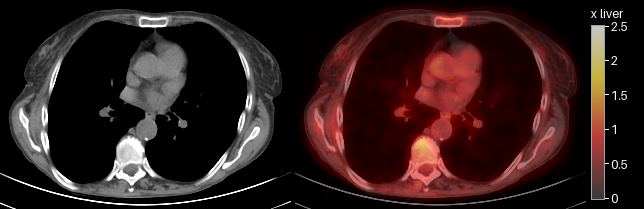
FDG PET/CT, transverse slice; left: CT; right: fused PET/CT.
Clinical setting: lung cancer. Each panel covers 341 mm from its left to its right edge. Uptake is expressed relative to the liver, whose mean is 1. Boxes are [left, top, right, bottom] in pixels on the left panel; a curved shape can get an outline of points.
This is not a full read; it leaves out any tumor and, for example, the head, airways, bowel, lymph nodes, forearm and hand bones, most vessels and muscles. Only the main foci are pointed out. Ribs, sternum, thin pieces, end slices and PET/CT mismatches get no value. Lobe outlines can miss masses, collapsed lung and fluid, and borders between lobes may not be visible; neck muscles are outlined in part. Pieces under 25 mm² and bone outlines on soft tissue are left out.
Thoracic level.
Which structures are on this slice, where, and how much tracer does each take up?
[{"structure": "left lower lobe", "location": "[145, 115, 228, 181]", "uptake": "mean uptake 0.3 times the liver's"}, {"structure": "right lower lobe", "location": "[48, 105, 143, 182]", "uptake": "mean uptake 0.2 times the liver's"}, {"structure": "right middle lobe", "location": "[49, 41, 129, 112]", "uptake": "mean uptake 0.3 times the liver's"}, {"structure": "left upper lobe", "location": "[157, 23, 246, 145]", "uptake": "mean uptake 0.2 times the liver's"}, {"structure": "right upper lobe", "location": "[78, 22, 152, 57]"}, {"structure": "left atrium", "location": "[150, 93, 159, 102]"}, {"structure": "aorta", "location": "[135, 54, 160, 77] and [136, 118, 157, 139]", "uptake": "mean uptake 0.8 times the liver's"}, {"structure": "main pulmonary artery", "location": "[162, 46, 184, 78]", "uptake": "mean uptake 0.8 times the liver's"}, {"structure": "pulmonary artery", "location": "[180, 120, 186, 127]"}, {"structure": "left deep back muscles", "location": "[136, 179, 161, 191]", "uptake": "mean uptake 0.4 times the liver's"}, {"structure": "right deep back muscles", "location": "[102, 181, 127, 194]", "uptake": "mean uptake 0.8 times the liver's"}, {"structure": "left scapula", "location": "[223, 127, 258, 168]"}, {"structure": "right scapula", "location": "[20, 110, 40, 150]"}, {"structure": "sternum", "location": "[138, 16, 168, 27]"}, {"structure": "vertebrae (parts of two levels)", "location": "[117, 138, 142, 158] and [118, 156, 140, 165] and [137, 169, 143, 173] and [117, 173, 144, 184]"}, {"structure": "right ribs", "location": "[49, 63, 59, 92] and [42, 108, 46, 126] and [42, 134, 48, 153] and [108, 164, 118, 178] and [52, 169, 75, 188]"}, {"structure": "left ribs", "location": "[239, 53, 249, 77] and [245, 96, 251, 109] and [238, 115, 243, 132] and [198, 153, 226, 183] and [144, 160, 154, 175]"}]